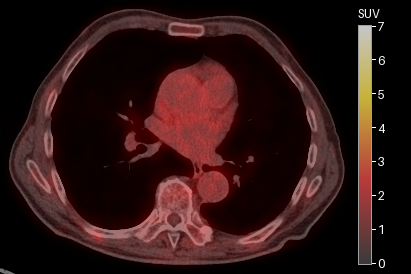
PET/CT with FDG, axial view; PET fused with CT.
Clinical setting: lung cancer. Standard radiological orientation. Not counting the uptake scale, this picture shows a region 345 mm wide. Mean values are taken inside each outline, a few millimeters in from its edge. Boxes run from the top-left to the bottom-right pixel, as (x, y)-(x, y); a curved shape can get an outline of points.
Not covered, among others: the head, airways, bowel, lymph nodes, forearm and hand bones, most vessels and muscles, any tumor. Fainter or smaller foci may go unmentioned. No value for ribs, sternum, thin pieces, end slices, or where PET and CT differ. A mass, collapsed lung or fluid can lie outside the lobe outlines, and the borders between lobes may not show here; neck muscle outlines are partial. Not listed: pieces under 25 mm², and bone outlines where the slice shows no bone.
The slice passes through the chest.
| Structure | Location | Uptake |
|---|---|---|
| left lower lobe | (200, 122)-(309, 233) | SUVmean 0.4 |
| right lower lobe | (53, 119)-(192, 229) | SUVmean 0.3 |
| right middle lobe | (53, 56)-(159, 135) | SUVmean 0.3 |
| left upper lobe | (200, 36)-(306, 150) | SUVmean 0.3 |
| right upper lobe | (86, 29)-(201, 79) | SUVmean 0.2 |
| left atrium | (165, 120)-(221, 156) | SUVmean 1.8 |
| aorta | (160, 74)-(198, 113) and (197, 171)-(227, 202) | SUVmean 1.8 |
| junction of the right ventricular outflow tract and the main pulmonary artery | (203, 63)-(233, 107) | SUVmean 1.6 |
| left deep back muscles | (179, 237)-(221, 255) | SUVmean 1.1 |
| right deep back muscles | (142, 236)-(167, 252) | SUVmean 0.9 |
| left scapula | (307, 176)-(320, 196) | - |
| right scapula | (27, 160)-(49, 191) | - |
| sternum | (168, 22)-(203, 35) | - |
| vertebrae (parts of two levels) | (143, 179)-(206, 244) and (168, 233)-(179, 246) | SUVmean 1.6 |
| right ribs | (63, 51)-(82, 79) and (45, 93)-(56, 115) and (45, 134)-(52, 156) and (53, 171)-(65, 202) and outline (154, 210) (157, 216) (141, 237) (100, 236) (86, 230) (90, 227) (127, 230) (143, 223) | - |
| left ribs | (284, 66)-(303, 90) and (307, 110)-(316, 130) and (307, 145)-(315, 167) and (291, 179)-(306, 204) and (193, 212)-(212, 240) and outline (276, 220) (279, 220) (278, 226) (266, 238) (252, 242) (237, 242) (238, 239) (250, 236) | - |